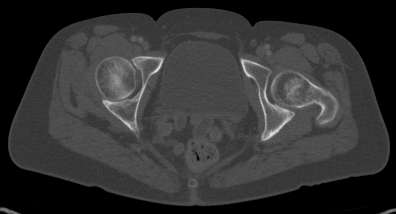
Axial CT, bone window.
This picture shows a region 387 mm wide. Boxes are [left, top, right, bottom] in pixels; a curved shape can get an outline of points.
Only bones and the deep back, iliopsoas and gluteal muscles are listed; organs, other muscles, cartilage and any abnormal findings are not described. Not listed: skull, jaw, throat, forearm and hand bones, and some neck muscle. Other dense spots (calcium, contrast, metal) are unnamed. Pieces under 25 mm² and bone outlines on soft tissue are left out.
The slice passes through the pelvis.
On this slice:
Left acetabulum, superior pubic ramus and ischium: outline 241,57 271,69 267,77 267,99 289,106 289,110 294,112 280,131 266,140 261,140 265,123 258,88 251,77 245,76 239,62
Right pelvic bone around the acetabulum: outline 139,55 160,55 164,60 160,70 152,74 144,86 135,117 138,128 135,134 105,107 104,100 124,97 135,85 138,87 141,72 132,58
Coccyx or lowest sacrum: [190, 182, 195, 187]
Left femur: [271, 70, 339, 124]
Right femur: [95, 56, 136, 99]
Left gluteus maximus: outline 345,120 354,126 355,137 354,142 343,150 240,184 216,184 216,177 221,172 267,149 326,134
Right gluteus maximus: outline 55,108 134,149 171,175 174,187 162,190 104,160 62,144 50,128 50,115
Right gluteus medius: [58, 66, 77, 111]
Right gluteus minimus: [71, 80, 89, 105]
Left iliopsoas muscle: [273, 46, 311, 73]
Right iliopsoas muscle: [102, 34, 134, 53]